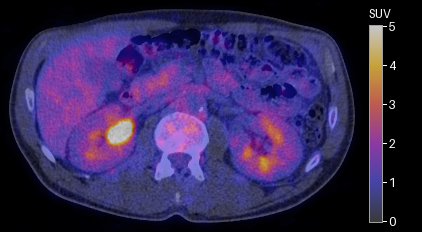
[18F]FDG PET/CT, axial view; fused image.
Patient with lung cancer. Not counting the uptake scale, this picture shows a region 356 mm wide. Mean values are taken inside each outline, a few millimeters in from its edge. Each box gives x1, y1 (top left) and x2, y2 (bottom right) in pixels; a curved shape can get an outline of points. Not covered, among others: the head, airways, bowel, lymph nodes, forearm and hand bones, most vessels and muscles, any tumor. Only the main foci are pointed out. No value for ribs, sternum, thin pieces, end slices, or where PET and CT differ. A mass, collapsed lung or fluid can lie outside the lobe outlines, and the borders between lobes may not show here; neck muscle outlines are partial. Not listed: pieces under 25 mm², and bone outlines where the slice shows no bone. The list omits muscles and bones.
Abdominal level.
On this slice:
Gallbladder: x1=86 y1=58 x2=119 y2=90; SUVmean 1.3, below the liver
Left kidney: x1=231 y1=118 x2=301 y2=179; SUVmean 2.1, above the liver
Right kidney: x1=70 y1=104 x2=133 y2=170; SUVmean 2.1, above the liver
Liver: x1=36 y1=23 x2=132 y2=156; SUVmean 1.6
Pancreas: x1=142 y1=61 x2=184 y2=91; SUVmean 2.0, above the liver
Aorta: x1=180 y1=89 x2=206 y2=111; SUVmean 1.2, below the liver
Inferior vena cava: x1=150 y1=95 x2=161 y2=102
On PET there is increased uptake at x1=107 y1=120 x2=132 y2=143, in or next to the right kidney (peak above SUV 5, the top of the scale).